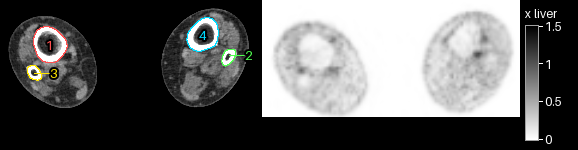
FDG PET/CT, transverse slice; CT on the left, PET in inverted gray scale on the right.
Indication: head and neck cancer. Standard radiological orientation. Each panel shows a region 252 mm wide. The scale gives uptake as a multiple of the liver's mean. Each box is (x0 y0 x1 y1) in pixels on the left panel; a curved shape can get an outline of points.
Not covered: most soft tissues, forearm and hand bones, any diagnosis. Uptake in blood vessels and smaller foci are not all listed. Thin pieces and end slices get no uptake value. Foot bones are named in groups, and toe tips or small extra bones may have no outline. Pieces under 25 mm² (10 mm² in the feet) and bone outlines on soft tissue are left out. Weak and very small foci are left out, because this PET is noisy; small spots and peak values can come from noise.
Lower legs.
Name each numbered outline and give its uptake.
1: right tibia, mean uptake 0.1 times the liver's
2: left fibula
3: right fibula
4: left tibia, mean uptake 0.1 times the liver's